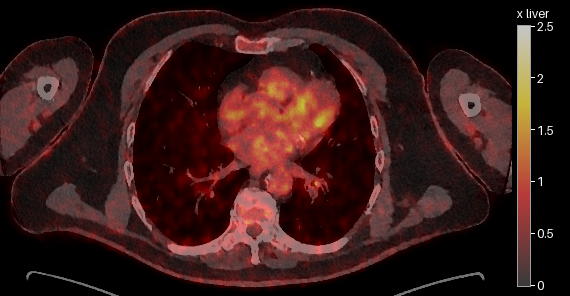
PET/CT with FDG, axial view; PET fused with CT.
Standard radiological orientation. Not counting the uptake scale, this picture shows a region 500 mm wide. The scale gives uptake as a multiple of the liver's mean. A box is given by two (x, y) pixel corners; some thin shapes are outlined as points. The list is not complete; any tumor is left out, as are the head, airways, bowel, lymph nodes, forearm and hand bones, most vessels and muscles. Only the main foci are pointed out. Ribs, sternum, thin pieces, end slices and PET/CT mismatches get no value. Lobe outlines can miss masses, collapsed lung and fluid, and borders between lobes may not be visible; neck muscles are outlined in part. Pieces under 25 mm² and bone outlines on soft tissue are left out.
Chest.
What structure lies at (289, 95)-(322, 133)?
Left ventricle.
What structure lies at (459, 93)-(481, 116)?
Left humerus, mean uptake 0.1 times the liver's.
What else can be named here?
Left upper lobe: (305, 43)-(375, 167); mean uptake 0.2 times the liver's
Right upper lobe: (183, 42)-(251, 69)
Right humerus: (37, 76)-(57, 99); mean uptake 0.1 times the liver's
Sternum: (233, 36)-(270, 53)
Right atrium: (218, 86)-(242, 130); mean uptake 1.0 times the liver's
Aorta: (242, 94)-(272, 121) and (265, 169)-(292, 196); mean uptake 1.0 times the liver's
Vertebrae (parts of two levels): (222, 189)-(287, 250) and (247, 242)-(258, 264); mean uptake 0.7 times the liver's
Left deep back muscles: (261, 246)-(297, 265); mean uptake 0.4 times the liver's
Right deep back muscles: (212, 244)-(250, 265); mean uptake 0.3 times the liver's
Right ventricle: (257, 64)-(302, 99); mean uptake 0.9 times the liver's
Left ribs: (343, 61)-(365, 94) and (371, 117)-(377, 137) and (375, 151)-(384, 173) and (365, 186)-(379, 216) and outline (275, 221) (287, 236) (303, 244) (323, 246) (338, 240) (344, 240) (344, 243) (336, 250) (325, 253) (294, 250) (272, 229)
Right middle lobe: (135, 47)-(231, 141)
Right ribs: (144, 52)-(170, 91) and (127, 124)-(134, 146) and (124, 163)-(133, 186) and (132, 197)-(151, 231) and outline (231, 218) (235, 222) (235, 231) (220, 248) (195, 254) (193, 247) (216, 240) (228, 228) and (171, 246)-(194, 254)
Left lower lobe: (279, 160)-(374, 244)
Left atrium: (234, 126)-(296, 165); mean uptake 0.9 times the liver's
Myocardium: (283, 80)-(339, 142); mean uptake 0.9 times the liver's
Right lower lobe: (132, 125)-(248, 244)